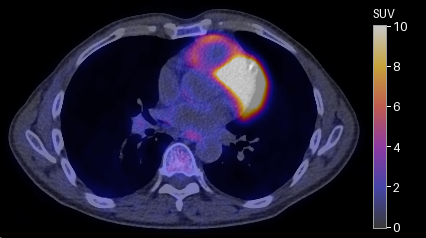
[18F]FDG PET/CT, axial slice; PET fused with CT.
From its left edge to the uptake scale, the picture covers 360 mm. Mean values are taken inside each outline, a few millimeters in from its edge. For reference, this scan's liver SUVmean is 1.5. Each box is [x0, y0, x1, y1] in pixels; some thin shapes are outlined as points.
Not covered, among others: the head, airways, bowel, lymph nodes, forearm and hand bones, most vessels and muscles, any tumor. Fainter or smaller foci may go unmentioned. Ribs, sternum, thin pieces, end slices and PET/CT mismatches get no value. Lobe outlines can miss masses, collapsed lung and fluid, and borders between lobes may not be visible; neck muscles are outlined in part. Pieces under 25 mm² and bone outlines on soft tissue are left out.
Chest.
| Structure | Location | Uptake |
|---|---|---|
| left lower lobe | [205, 123, 310, 199] | SUVmean about 0.5, well below the liver |
| right lower lobe | [66, 128, 171, 197] | SUVmean about 0.6, well below the liver |
| right middle lobe | [91, 57, 164, 130] | SUVmean about 0.3, well below the liver |
| left upper lobe | [232, 32, 316, 136] | SUVmean about 0.4, well below the liver |
| right upper lobe | outline 128,37 156,37 169,41 185,38 185,44 165,59 132,56 120,60 101,74 91,91 90,100 91,117 97,131 66,145 61,130 61,108 75,72 98,49 | SUVmean about 0.3, well below the liver |
| myocardium | [218, 69, 251, 104] | over SUV 10, where the scale ends |
| left atrium | [168, 100, 228, 131] | SUVmean about 1.3, similar to the liver |
| right atrium | [157, 61, 177, 100] | SUVmean about 1.0, below the liver |
| left ventricle | [217, 83, 221, 90] | - |
| right ventricle | [186, 37, 247, 74] | SUVmean about 4.8, well above the liver |
| aorta | [182, 71, 211, 99] and [195, 137, 221, 162] | SUVmean about 1.4, similar to the liver |
| left deep back muscles | [185, 197, 228, 216] | SUVmean about 0.8 |
| right deep back muscles | [137, 195, 174, 216] | SUVmean about 0.8 |
| left scapula | [318, 126, 342, 154] | - |
| right scapula | [26, 130, 55, 162] | - |
| sternum | [171, 22, 206, 38] | - |
| vertebrae (parts of two levels) | [162, 143, 197, 176] and [158, 185, 197, 199] and [177, 200, 181, 210] | SUVmean about 2.6 |
| right ribs | outline 118,29 122,29 121,36 101,45 81,60 79,64 75,65 78,57 86,49 98,41 104,40 and [52, 92, 62, 117] and [52, 129, 62, 153] and [61, 160, 74, 185] and [150, 175, 161, 191] and [88, 194, 114, 207] | - |
| left ribs | [253, 24, 294, 51] and [314, 89, 322, 114] and [309, 129, 319, 153] and [289, 160, 307, 187] and [197, 173, 211, 193] and [243, 197, 271, 207] | - |